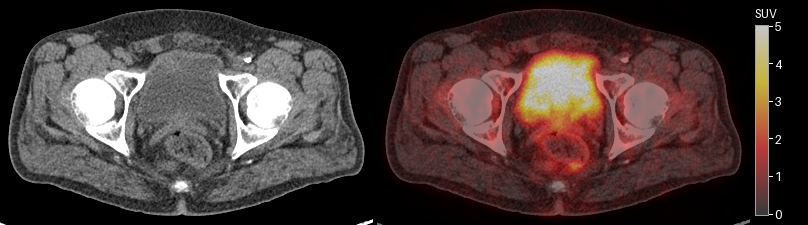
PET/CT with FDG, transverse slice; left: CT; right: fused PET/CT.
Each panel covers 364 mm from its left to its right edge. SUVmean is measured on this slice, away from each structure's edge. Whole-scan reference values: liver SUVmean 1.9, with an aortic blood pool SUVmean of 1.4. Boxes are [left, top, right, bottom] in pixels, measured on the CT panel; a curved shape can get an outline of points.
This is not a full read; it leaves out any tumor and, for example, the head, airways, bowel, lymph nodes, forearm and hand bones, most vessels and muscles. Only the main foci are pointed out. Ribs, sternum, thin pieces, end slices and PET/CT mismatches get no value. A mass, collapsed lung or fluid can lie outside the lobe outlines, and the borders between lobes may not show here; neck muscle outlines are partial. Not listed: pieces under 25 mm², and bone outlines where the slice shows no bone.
Pelvic level.
Anatomy and uptake:
- Urinary bladder: [139, 55, 225, 118]; peak above SUV 5, the top of the scale
- Left external iliac or femoral artery: [244, 52, 254, 62]
- Right external iliac or femoral artery: [113, 47, 123, 57]
- Left external iliac or femoral vein: [233, 56, 244, 69]
- Right external iliac or femoral vein: [122, 53, 132, 65]
- Left gluteus maximus: outline 335,136 340,136 349,155 343,165 293,175 229,199 213,199 210,195 216,184 241,167 285,150 321,146; SUVmean 0.4
- Right gluteus maximus: [22, 133, 149, 199]; SUVmean 0.4
- Left gluteus medius: [308, 127, 324, 140]
- Right gluteus medius: [31, 75, 53, 132]; SUVmean 0.6
- Left gluteus minimus: outline 308,79 311,79 314,90 311,111 300,129 293,131 293,126 301,112
- Right gluteus minimus: outline 51,92 57,96 61,111 77,127 77,134 68,131 51,117
- Left iliopsoas: [251, 49, 292, 77]; SUVmean 0.6
- Right iliopsoas: [76, 44, 112, 69]; SUVmean 0.5
- Left hip bone around the acetabulum: outline 219,73 249,73 254,76 255,83 250,87 254,89 247,97 248,89 241,98 243,117 250,121 249,116 256,123 269,124 277,129 271,138 247,149 235,159 231,159 238,140 235,109 219,85; SUVmean 0.9
- Right hip bone around the acetabulum: outline 115,70 144,72 146,75 143,85 132,95 127,106 124,121 127,154 87,131 88,123 103,121 110,117 113,107 115,112 118,108 118,93 115,93 115,98 104,82 105,75; SUVmean 1.0
- Coccyx or lowest sacrum: [173, 181, 191, 192]
- Left femur: [246, 81, 292, 128]; SUVmean 0.5
- Right femur: [70, 78, 115, 125]; SUVmean 0.6